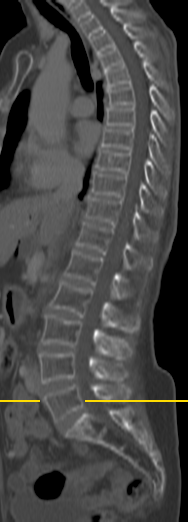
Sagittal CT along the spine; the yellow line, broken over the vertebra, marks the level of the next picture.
The line runs through the body of L5.
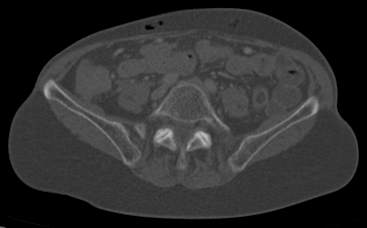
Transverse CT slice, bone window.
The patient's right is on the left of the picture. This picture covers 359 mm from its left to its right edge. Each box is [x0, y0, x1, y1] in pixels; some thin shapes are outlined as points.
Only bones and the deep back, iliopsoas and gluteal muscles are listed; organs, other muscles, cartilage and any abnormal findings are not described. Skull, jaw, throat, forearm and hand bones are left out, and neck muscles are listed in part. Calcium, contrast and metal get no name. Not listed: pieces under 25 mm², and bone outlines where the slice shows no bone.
L5: [151, 82, 228, 131] and [186, 133, 207, 149] and [158, 132, 176, 149] and [177, 150, 187, 168]. Left iliac bone at outline 311,95 319,101 319,108 313,115 272,137 251,156 244,168 232,171 228,165 229,156 237,151 246,136 264,132 281,122. Right iliac bone: outline 49,78 84,109 109,121 120,122 140,152 137,162 133,166 126,165 111,139 90,120 46,97 43,84. Sacrum at [134, 122, 145, 138]. Left paraspinal muscles at [188, 153, 227, 186]. The right paraspinal muscles are at [140, 146, 176, 185]. Left gluteus medius: outline 306,119 310,119 313,126 301,141 279,154 255,162 257,153 269,142. Right gluteus medius: outline 52,101 102,133 116,154 106,154 72,132 49,108. Left psoas muscle at [221, 89, 247, 115]. Left iliacus muscle at [255, 113, 285, 131]. The right psoas muscle is at [118, 82, 148, 109]. Right iliacus muscle at [83, 102, 108, 115].